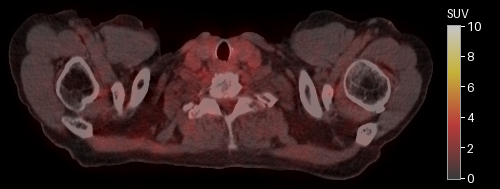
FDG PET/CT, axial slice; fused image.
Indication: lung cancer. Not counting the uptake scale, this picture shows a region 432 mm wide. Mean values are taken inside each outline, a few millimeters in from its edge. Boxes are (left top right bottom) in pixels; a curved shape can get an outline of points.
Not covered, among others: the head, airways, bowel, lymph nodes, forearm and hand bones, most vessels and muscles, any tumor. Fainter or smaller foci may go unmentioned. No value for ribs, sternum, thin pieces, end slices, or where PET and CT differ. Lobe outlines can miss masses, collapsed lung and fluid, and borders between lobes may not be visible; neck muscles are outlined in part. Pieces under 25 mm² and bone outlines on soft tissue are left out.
Lower neck and top of the chest.
Left thyroid lobe: (235 48 249 60). Right thyroid lobe at (199 46 210 58). The left deep back muscles are at (237 116 265 145), SUVmean 1.0. The right deep back muscles are at (192 117 222 144), SUVmean 1.0. Left clavicle, (300 71 323 118), SUVmean 0.6. Right clavicle, (126 68 149 109), SUVmean 0.7. Left humerus (343 59 389 112): SUVmean 0.5. Right humerus, (56 56 99 113), SUVmean 0.5. The left scapula is at (357 123 376 145) and (321 85 333 119), SUVmean 0.8. The right scapula is at (64 115 91 138) and (112 83 125 117), SUVmean 0.7. Vertebrae (parts of two levels), (209 73 241 96) and outline 245,97 264,103 264,109 238,113 230,122 231,136 226,117 234,112 238,100 and (189 100 219 118) and (209 108 217 112), SUVmean 1.1. The right rib is at (184 104 193 109). Left rib: (256 93 276 105).